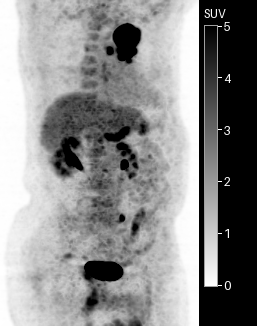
FDG PET maximum intensity projection (MIP), seen from 35° right of the front (right anterior oblique), from the shoulders to the upper thighs; darker means more uptake.
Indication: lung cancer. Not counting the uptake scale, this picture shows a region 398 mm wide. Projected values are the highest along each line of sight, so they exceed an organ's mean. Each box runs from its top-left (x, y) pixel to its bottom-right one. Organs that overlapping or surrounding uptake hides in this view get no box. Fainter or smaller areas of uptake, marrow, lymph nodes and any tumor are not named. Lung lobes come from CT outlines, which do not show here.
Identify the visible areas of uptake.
Organs that stand out:
Heart: (90, 64) to (167, 111); SUV up to 3.5 here
Liver: (40, 93) to (148, 158); around SUV 3.4 as projected
Right kidney: (47, 134) to (88, 183); peak above the display maximum of SUV 5
Left kidney: (111, 137) to (142, 185); peak above the display maximum of SUV 5
Bladder: (82, 259) to (124, 281); peak above the display maximum of SUV 5
An area of increased uptake lies in the chest, left of the midline, covering (112, 22) to (141, 63); peak above the display maximum of SUV 5. Focal uptake in the chest, left of the midline, at (105, 46) to (114, 56): peak above the display maximum of SUV 5.
Further increased uptake at (85, 287) to (99, 309) and (131, 221) to (139, 234) (brightest of these: peak above the display maximum of SUV 5) lies outside the named organs, though on this projection it may overlap them. There is also increased uptake at (118, 214) to (125, 222) on this projection (peak above the display maximum of SUV 5).